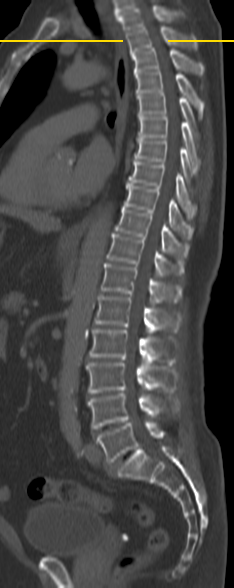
Sagittal CT along the spine; the yellow line, broken over the vertebra, marks the level of the next picture.
The slice is at T2.
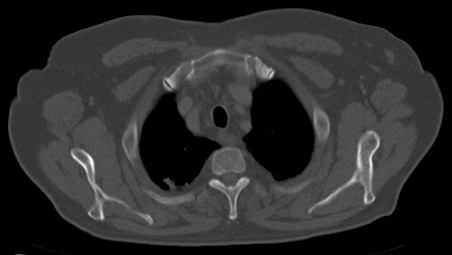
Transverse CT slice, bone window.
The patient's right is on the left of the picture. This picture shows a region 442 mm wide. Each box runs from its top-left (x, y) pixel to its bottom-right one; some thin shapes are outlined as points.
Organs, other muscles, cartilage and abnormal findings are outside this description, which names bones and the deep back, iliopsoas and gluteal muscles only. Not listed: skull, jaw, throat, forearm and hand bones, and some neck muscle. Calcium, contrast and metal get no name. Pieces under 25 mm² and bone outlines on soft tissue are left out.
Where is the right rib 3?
At (151, 193) to (191, 203).
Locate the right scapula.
Outline (74, 148) (82, 148) (92, 156) (96, 182) (107, 194) (135, 207) (137, 212) (149, 214) (152, 221) (149, 223) (123, 204) (112, 201) (104, 204) (102, 219) (90, 216) (88, 211) (94, 195) (84, 169) (71, 156).
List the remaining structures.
Left rib 1: (255, 57) to (274, 79)
Right rib 1: (163, 69) to (177, 90)
Right rib 2: (123, 122) to (137, 162)
Right paraspinal muscles: (194, 193) to (226, 218)
T2: (212, 148) to (245, 173) and outline (244, 179) (248, 179) (248, 182) (237, 194) (236, 216) (231, 218) (229, 216) (231, 203) (226, 194) (209, 183) (220, 182) (231, 186) (236, 185) (238, 180)
Left rib 2: (314, 108) to (328, 141)
Left scapula: outline (369, 130) (380, 137) (380, 144) (372, 156) (374, 199) (365, 204) (363, 187) (355, 183) (330, 201) (318, 204) (350, 177) (358, 138)
Sternum: (192, 48) to (246, 72)
Left paraspinal muscles: (240, 191) to (270, 215)
Left rib 3: (287, 182) to (307, 190)